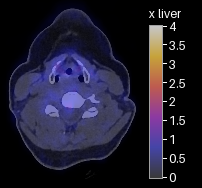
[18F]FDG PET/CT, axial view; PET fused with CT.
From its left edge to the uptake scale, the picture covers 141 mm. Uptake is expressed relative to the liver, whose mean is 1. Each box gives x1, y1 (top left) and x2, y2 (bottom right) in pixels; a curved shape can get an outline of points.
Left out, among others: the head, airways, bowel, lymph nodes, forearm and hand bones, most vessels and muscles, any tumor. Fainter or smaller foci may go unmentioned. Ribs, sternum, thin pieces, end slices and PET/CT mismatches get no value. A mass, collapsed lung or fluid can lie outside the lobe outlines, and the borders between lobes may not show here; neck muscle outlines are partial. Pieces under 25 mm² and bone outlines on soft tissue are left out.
Level of the middle cervical spine.
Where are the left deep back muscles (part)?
At x1=79 y1=127 x2=89 y2=138.
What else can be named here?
Cervical vertebrae (parts of two levels): x1=63 y1=92 x2=82 y2=108 and x1=45 y1=106 x2=59 y2=116 and x1=85 y1=106 x2=96 y2=114